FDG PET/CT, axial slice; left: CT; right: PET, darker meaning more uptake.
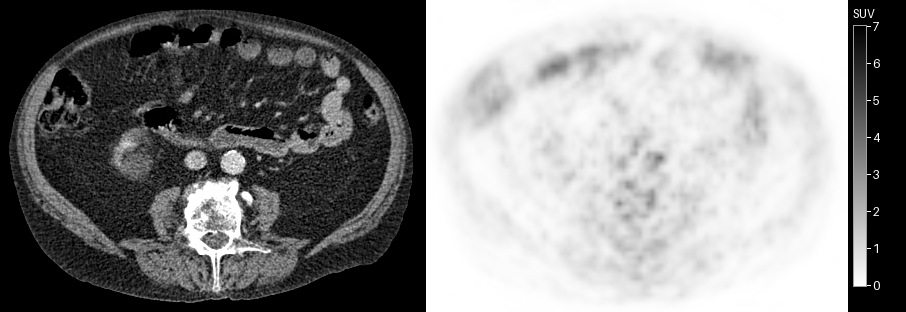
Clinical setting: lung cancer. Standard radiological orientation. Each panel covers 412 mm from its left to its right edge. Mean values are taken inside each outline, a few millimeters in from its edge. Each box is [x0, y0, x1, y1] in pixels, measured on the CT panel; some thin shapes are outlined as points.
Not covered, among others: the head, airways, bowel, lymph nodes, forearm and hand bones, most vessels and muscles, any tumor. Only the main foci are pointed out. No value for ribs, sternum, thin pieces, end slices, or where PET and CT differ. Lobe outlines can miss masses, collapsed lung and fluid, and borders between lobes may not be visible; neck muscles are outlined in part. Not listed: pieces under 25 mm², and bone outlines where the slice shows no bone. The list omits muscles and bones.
Abdomen.
Right kidney at [114, 139, 148, 175]. Aorta, [220, 150, 244, 173], SUVmean 2.2. Inferior vena cava [185, 151, 205, 169]: SUVmean 1.7.